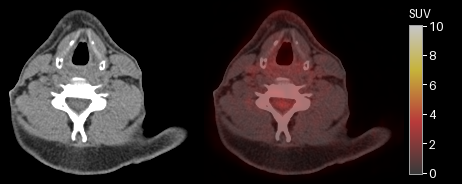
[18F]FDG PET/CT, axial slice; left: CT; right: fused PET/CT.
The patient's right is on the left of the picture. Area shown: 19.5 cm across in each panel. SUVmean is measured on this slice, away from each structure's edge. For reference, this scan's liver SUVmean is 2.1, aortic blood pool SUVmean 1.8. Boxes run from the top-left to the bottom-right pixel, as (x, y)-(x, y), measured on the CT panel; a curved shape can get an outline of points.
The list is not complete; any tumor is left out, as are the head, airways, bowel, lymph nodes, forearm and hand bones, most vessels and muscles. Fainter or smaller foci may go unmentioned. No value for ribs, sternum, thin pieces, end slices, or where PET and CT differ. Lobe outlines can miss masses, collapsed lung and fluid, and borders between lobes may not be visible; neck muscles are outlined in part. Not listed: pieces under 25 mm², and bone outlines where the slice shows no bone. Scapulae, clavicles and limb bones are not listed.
The slice passes through the middle of the neck.
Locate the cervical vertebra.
Outline (61, 85) (100, 85) (94, 93) (106, 94) (102, 97) (105, 105) (86, 115) (82, 125) (85, 141) (78, 130) (73, 139) (75, 123) (65, 110) (52, 104) (55, 97) (52, 92) (60, 94) (64, 91).
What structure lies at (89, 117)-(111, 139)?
Left deep back muscles (part), SUVmean 0.9.
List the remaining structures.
Right deep back muscles (part): (44, 115)-(65, 136); SUVmean 0.8